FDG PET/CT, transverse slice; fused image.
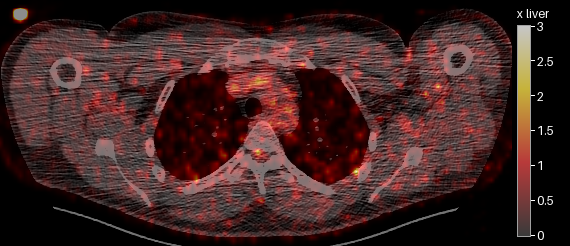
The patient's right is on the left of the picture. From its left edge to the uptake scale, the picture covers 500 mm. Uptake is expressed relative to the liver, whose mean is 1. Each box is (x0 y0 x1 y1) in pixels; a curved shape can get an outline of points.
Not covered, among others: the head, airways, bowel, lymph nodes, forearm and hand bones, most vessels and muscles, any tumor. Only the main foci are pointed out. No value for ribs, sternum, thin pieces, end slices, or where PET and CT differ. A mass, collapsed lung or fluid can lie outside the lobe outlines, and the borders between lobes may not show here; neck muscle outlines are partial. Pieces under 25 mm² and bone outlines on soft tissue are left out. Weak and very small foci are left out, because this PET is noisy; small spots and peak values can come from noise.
The slice passes through the chest.
Outlined structures:
Left lower lobe: outline 288,157 297,158 322,171 331,172 338,180 321,182 313,179
Left upper lobe: (281 68 369 179); mean uptake 0.3 times the liver's
Right upper lobe: (155 71 246 179); mean uptake 0.3 times the liver's
Aorta: (256 77 297 128); mean uptake 0.9 times the liver's
Left deep back muscles: (266 173 297 202); mean uptake 0.3 times the liver's
Right deep back muscles: (221 173 254 202); mean uptake 0.2 times the liver's
Left humerus: (443 45 472 75); mean uptake 0.2 times the liver's
Right humerus: (50 57 81 88); mean uptake 0.2 times the liver's
Left scapula: outline 414,146 422,150 419,162 402,168 370,200 372,193 390,179 400,167 407,150; mean uptake 0.2 times the liver's
Right scapula: outline 98,139 109,139 112,142 121,172 146,195 148,204 125,180 114,160 96,152 95,145; mean uptake 0.2 times the liver's
Sternum: (224 38 293 65)
Vertebrae (parts of two levels): (244 121 279 151) and (241 155 256 163) and (264 155 279 163) and outline 241,161 249,164 262,164 263,166 277,163 280,165 277,168 269,168 263,173 262,185 265,192 260,192 254,172 247,165 241,165 and (228 170 239 180) and (281 173 293 180); mean uptake 0.5 times the liver's
Right ribs: (155 81 173 111) and (146 140 153 155) and outline 242,148 244,153 225,179 217,180 195,193 184,191 195,181 223,166 and (154 166 165 180)
Left ribs: (343 76 359 102) and (369 133 374 151) and outline 279,148 299,171 331,192 316,191 299,182 282,163 278,154 and (357 163 370 180)
There is a focus of increased uptake beside the right arm, where the CT shows air (peak over 3 x liver, where the scale ends), at (13 8 27 21). Uptake in or beside an arm can be tracer in a vein, in tubing or on the skin.